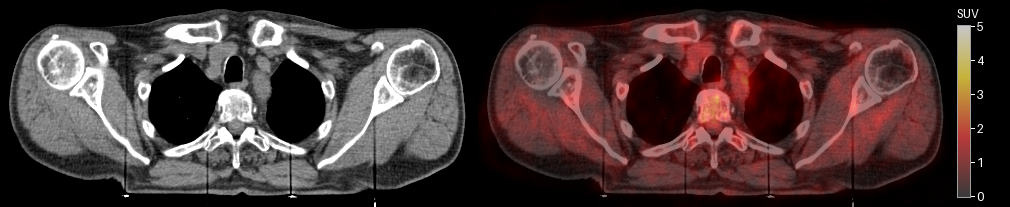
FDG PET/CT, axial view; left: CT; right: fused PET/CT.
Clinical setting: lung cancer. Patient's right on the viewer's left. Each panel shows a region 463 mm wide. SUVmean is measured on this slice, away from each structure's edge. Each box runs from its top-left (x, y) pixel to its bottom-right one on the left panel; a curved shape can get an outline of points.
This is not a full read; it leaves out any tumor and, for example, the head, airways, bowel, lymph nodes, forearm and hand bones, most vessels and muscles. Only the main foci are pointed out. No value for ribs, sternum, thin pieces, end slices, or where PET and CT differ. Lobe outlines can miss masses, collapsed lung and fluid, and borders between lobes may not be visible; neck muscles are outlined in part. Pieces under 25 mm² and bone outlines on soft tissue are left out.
Chest.
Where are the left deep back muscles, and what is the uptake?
At (242, 146) to (273, 168); SUVmean 0.7.
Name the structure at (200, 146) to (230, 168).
Right deep back muscles, SUVmean 0.7.
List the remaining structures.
Right humerus: (37, 35) to (85, 90); SUVmean 0.4
Left scapula: outline (384, 74) (390, 85) (402, 95) (402, 100) (373, 117) (363, 133) (333, 162) (319, 166) (322, 160) (336, 154) (363, 128) (371, 110) (373, 89) and (373, 43) to (382, 50); SUVmean 1.0
Right scapula: outline (94, 42) (104, 45) (107, 57) (102, 111) (116, 132) (149, 160) (146, 164) (111, 134) (93, 108) (82, 98) (69, 93) (86, 67) (98, 61) (90, 47); SUVmean 1.0
Left upper lobe: (267, 61) to (323, 134); SUVmean 0.5
Left clavicle: (253, 20) to (285, 45); SUVmean 1.0
Left humerus: (386, 40) to (438, 95); SUVmean 0.5
Right ribs: (162, 56) to (183, 71) and (139, 83) to (150, 99) and (143, 121) to (153, 137) and outline (216, 124) (216, 131) (204, 145) (184, 154) (165, 154) (167, 150) (196, 140)
Aorta: (256, 78) to (269, 99)
Left ribs: (287, 52) to (307, 68) and (322, 81) to (333, 99) and (319, 121) to (330, 139) and outline (259, 130) (291, 146) (303, 149) (304, 152) (291, 152) (277, 148) (271, 145) (259, 133)
Right upper lobe: (150, 60) to (219, 143); SUVmean 0.3
Right clavicle: (165, 21) to (220, 41); SUVmean 1.2
Left lower lobe: (273, 127) to (304, 140)
Vertebrae (parts of three levels): (220, 89) to (249, 99) and (220, 96) to (252, 122) and (205, 127) to (232, 151) and (240, 127) to (267, 149) and (233, 141) to (239, 166); SUVmean 2.1